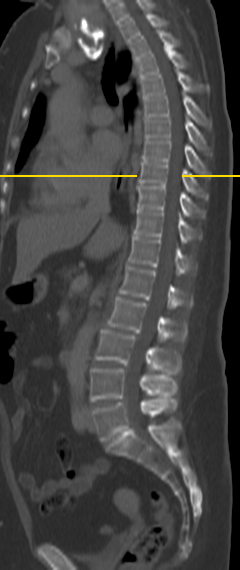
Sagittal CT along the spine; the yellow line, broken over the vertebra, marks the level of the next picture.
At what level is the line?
Level: T9.
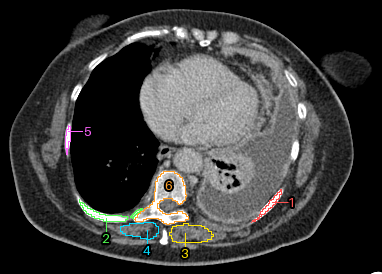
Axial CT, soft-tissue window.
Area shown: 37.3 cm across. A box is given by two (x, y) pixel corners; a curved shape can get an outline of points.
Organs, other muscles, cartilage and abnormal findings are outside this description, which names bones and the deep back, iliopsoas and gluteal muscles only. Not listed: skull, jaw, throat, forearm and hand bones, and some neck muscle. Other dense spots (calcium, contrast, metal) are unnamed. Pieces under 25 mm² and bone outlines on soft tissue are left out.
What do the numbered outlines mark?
1: left rib 9
2: right rib 9
3: left paraspinal muscles
4: right paraspinal muscles
5: right rib 8
6: T9
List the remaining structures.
Part of T8: (160, 230)-(166, 244)
Left rib 6: (286, 72)-(296, 85)
Left rib 7: (299, 105)-(305, 118)
Left rib 8: (291, 142)-(298, 159)
Right rib 5: (128, 32)-(147, 42)
Right rib 6: (89, 55)-(105, 70)
Right rib 7: (71, 85)-(81, 101)